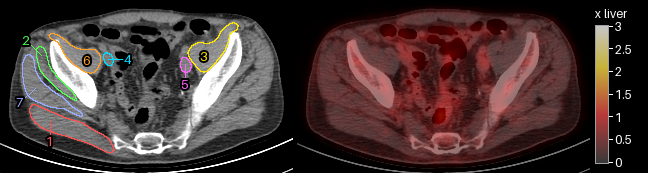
[18F]FDG PET/CT, axial slice; CT on the left, PET fused with CT on the right.
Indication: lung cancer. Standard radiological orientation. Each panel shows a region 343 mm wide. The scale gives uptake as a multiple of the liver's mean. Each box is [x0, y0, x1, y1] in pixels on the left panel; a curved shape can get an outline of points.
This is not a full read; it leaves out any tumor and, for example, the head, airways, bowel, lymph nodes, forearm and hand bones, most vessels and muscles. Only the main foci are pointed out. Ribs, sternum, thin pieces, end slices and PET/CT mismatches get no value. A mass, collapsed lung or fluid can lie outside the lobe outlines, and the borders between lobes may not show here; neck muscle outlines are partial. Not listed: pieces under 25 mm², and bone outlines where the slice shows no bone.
The slice passes through the pelvis.
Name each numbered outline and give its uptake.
1: right gluteus maximus, mean uptake 0.3 times the liver's
2: right gluteus minimus, mean uptake 0.4 times the liver's
3: left iliopsoas, mean uptake 0.3 times the liver's
4: right iliac vein
5: left iliac vein
6: right iliopsoas, mean uptake 0.3 times the liver's
7: right gluteus medius, mean uptake 0.3 times the liver's
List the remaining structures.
Left iliac artery: [181, 46, 187, 54]
Right iliac artery: [99, 45, 105, 51]
Left gluteus maximus: outline 255,101 261,103 262,109 253,122 218,134 197,146 189,145 192,137 219,119; mean uptake 0.3 times the liver's
Left gluteus medius: outline 260,43 267,48 270,57 267,84 254,97 227,110 215,112 231,89 255,67; mean uptake 0.3 times the liver's
Left gluteus minimus: outline 249,37 254,37 259,42 252,63 225,90 226,81 243,59 245,41; mean uptake 0.3 times the liver's
Left ilium: outline 231,33 239,36 240,61 217,97 193,123 194,98 199,84 226,52; mean uptake 0.5 times the liver's
Right ilium: [50, 40, 96, 107]; mean uptake 0.6 times the liver's
Sacrum: [113, 123, 190, 153]; mean uptake 0.5 times the liver's